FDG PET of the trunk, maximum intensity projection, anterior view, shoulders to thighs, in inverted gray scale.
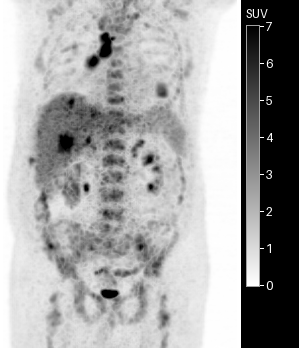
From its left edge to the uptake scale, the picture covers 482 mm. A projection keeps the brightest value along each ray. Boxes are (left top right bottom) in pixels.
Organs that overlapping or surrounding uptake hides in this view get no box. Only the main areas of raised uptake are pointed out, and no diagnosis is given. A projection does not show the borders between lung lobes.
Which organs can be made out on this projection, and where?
The liver is at (32 92 143 194), projected value about SUV 3.8. Spleen (138 104 187 155): projected value about SUV 2.7. The left kidney is at (136 140 167 197), peak above SUV 7, the top of the scale. Right kidney (56 157 90 209): peak SUV 4.7 in this picture. Urinary bladder, (96 286 121 300), peak above SUV 7, the top of the scale.
Focal uptake over the liver, at (56 131 77 154): peak above SUV 7, the top of the scale. An area of increased uptake lies in the chest, right of the midline, covering (98 31 112 59); peak above SUV 7, the top of the scale. A focus of increased uptake lies in the chest, right of the midline, at (86 50 100 69); peak above SUV 7, the top of the scale. Focal uptake over the liver, at (66 98 74 110): peak above SUV 7, the top of the scale. A focus of increased uptake lies in the chest, near the midline, at (110 36 116 40); peak above SUV 7, the top of the scale. A focus of increased uptake lies over the liver, at (82 135 91 146); peak above SUV 7, the top of the scale.
Further increased uptake at (71 182 79 195) and (47 242 54 249) (brightest of these: peak SUV 6.6 in this picture) lies outside the named organs, though on this projection it may overlap them. There is also increased uptake at (83 184 89 192) and (40 193 46 203) on this projection (brightest of these: peak above SUV 7, the top of the scale).